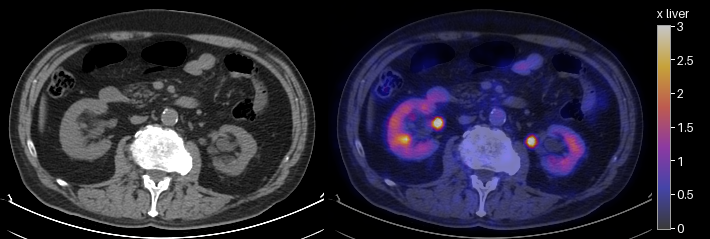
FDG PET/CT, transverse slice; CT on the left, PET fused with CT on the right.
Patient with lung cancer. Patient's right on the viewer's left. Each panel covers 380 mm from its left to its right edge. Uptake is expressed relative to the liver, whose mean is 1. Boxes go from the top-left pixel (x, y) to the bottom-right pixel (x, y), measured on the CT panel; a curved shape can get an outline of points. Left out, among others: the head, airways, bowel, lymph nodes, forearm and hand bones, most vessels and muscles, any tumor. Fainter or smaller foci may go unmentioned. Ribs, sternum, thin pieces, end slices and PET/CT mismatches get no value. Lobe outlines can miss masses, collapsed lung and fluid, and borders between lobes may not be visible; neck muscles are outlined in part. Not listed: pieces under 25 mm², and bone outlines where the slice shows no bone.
The slice passes through the abdomen.
Left kidney (213, 124) to (256, 174): mean uptake 1.1 times the liver's. Right kidney, (60, 98) to (110, 159), mean uptake 1.4 times the liver's. Liver: (38, 96) to (45, 129). The pancreas is at (129, 84) to (155, 102). Aorta, (161, 109) to (177, 126), mean uptake 0.7 times the liver's. The inferior vena cava is at (131, 115) to (146, 123). Left deep back muscles (160, 187) to (222, 218): mean uptake 0.3 times the liver's. Right deep back muscles (81, 185) to (148, 216): mean uptake 0.3 times the liver's. The left psoas is at (190, 145) to (199, 179). Right psoas, (115, 141) to (129, 174), mean uptake 0.4 times the liver's. Vertebra: (132, 127) to (182, 171) and outline (144, 177) (147, 177) (156, 186) (160, 182) (168, 180) (166, 188) (158, 194) (155, 201) (155, 215) (149, 214) (152, 206) (152, 195) (145, 186). Right ribs: (28, 140) to (35, 155) and (57, 179) to (66, 185).
On PET there is increased uptake at (70, 136) to (80, 143) and (104, 117) to (114, 128), in or next to the right kidney (brightest of these: peak above 3 times the liver's mean, the top of the scale).
There is increased uptake at (199, 136) to (207, 146) (peak above 3 times the liver's mean, the top of the scale).